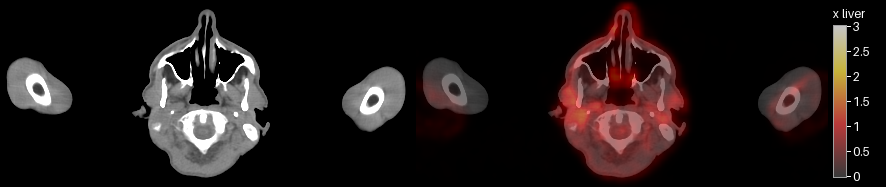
18F-FDG PET/CT, axial slice; CT on the left, PET fused with CT on the right.
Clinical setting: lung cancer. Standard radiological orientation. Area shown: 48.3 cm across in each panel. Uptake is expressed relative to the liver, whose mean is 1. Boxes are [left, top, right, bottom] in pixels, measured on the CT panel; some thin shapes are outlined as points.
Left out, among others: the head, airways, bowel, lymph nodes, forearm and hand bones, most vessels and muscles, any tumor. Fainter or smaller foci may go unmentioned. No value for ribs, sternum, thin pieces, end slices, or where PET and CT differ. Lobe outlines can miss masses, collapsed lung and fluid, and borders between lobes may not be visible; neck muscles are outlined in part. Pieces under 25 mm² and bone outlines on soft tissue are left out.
Level of the upper cervical spine.
| Structure | Location |
|---|---|
| left humerus | [361, 85, 384, 113] |
| right humerus | [25, 72, 49, 104] |
| cervical vertebrae (parts of two levels) | outline 193,111 205,112 195,114 187,122 193,136 199,140 207,140 215,136 215,141 204,153 189,139 180,121 183,116 and [212, 112, 224, 118] and [201, 116, 205, 122] and [217, 127, 223, 132] |
A focus of increased uptake lies at the level of the upper neck, far right of the midline, at [163, 113, 167, 118]; peak uptake 1.4 times the liver's mean.